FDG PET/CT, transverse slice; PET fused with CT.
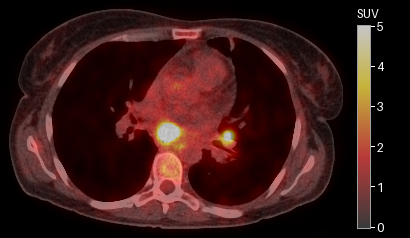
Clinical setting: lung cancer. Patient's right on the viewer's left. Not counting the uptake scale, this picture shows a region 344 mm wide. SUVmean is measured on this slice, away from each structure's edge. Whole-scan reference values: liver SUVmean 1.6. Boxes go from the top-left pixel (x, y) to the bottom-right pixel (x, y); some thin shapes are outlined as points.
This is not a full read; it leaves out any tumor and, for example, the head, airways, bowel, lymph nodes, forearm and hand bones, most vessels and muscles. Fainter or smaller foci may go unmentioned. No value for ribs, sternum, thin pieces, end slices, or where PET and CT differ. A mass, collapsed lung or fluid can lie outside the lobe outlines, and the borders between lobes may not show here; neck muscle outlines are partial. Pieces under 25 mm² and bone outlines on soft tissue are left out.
Chest.
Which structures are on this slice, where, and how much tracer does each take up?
Left lower lobe, (189, 123) to (294, 205), SUVmean about 0.6, well below the liver. The right lower lobe is at (52, 114) to (157, 200), SUVmean about 0.4, well below the liver. Right middle lobe (53, 69) to (151, 123): SUVmean about 0.4, well below the liver. Left upper lobe, (210, 38) to (294, 137), SUVmean about 0.5, well below the liver. Right upper lobe, (64, 40) to (182, 83), SUVmean about 0.4, well below the liver. Left atrium at (158, 106) to (188, 128). Right atrium: (150, 67) to (165, 91). The right ventricle is at (190, 52) to (226, 86), SUVmean about 1.2, below the liver. The aorta is at (164, 74) to (197, 100) and (178, 140) to (202, 163), SUVmean about 1.6, similar to the liver. Left deep back muscles (170, 203) to (200, 219): SUVmean about 0.7. The right deep back muscles are at (135, 201) to (160, 217), SUVmean about 0.8. Left scapula at (282, 156) to (313, 193). Right scapula: (27, 137) to (54, 177). The sternum is at (172, 29) to (199, 38). Vertebrae (parts of two levels) outline (161, 154) (172, 154) (179, 160) (182, 167) (179, 188) (197, 200) (196, 210) (179, 199) (163, 202) (153, 197) (142, 205) (135, 203) (138, 195) (153, 188) (153, 163) and (163, 204) to (168, 211): SUVmean about 2.2. Right ribs: (115, 35) to (125, 39) and (60, 61) to (75, 85) and (46, 114) to (51, 139) and (53, 157) to (66, 183) and (146, 179) to (151, 186) and outline (141, 192) (143, 192) (129, 206) (98, 208) (89, 203) (92, 200) (114, 203). Left ribs: (263, 49) to (285, 71) and (294, 118) to (300, 146) and (267, 169) to (285, 196) and (195, 198) to (242, 217).
A focus of increased uptake lies in the chest, near the midline, next to the left atrium, at (155, 123) to (184, 146); peak over SUV 5, where the scale ends. Focal uptake in the chest, left of the midline, next to the left upper lobe and the left lower lobe, at (218, 130) to (235, 145): peak over SUV 5, where the scale ends.